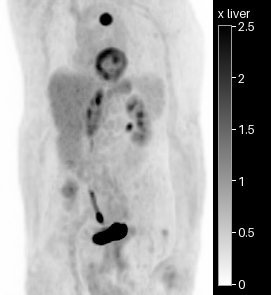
FDG PET maximum intensity projection (MIP), left anterior oblique view, rotated 45°, shoulders to thighs, in inverted gray scale.
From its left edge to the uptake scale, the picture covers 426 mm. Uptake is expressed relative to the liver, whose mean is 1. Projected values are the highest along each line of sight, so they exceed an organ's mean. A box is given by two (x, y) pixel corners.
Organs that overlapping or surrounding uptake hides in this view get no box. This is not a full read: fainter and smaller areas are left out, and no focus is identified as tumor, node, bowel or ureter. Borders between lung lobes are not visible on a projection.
Visible uptake, head to foot:
Heart: (68, 39)-(129, 90); peak above 2.5 times the liver's mean, the top of the scale
Liver: (46, 70)-(110, 175); projected value about 1.1 x the liver's mean
Spleen: (127, 75)-(165, 128); projected value about 0.7 x the liver's mean
Right kidney: (81, 84)-(109, 143); peak above 2.5 times the liver's mean, the top of the scale
Left kidney: (121, 94)-(153, 148); peak above 2.5 times the liver's mean, the top of the scale
Urinary bladder: (90, 222)-(129, 245); peak above 2.5 times the liver's mean, the top of the scale
Focal uptake in the left lung field, in or next to the left upper lobe, at (98, 13)-(113, 24): peak above 2.5 times the liver's mean, the top of the scale.
Further areas of uptake project over the abdomen or pelvis at (95, 212)-(104, 223); peak above 2.5 times the liver's mean, the top of the scale.